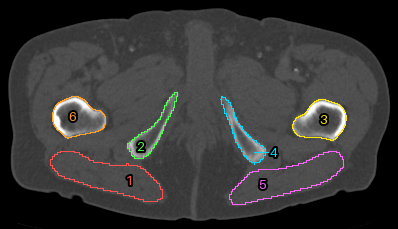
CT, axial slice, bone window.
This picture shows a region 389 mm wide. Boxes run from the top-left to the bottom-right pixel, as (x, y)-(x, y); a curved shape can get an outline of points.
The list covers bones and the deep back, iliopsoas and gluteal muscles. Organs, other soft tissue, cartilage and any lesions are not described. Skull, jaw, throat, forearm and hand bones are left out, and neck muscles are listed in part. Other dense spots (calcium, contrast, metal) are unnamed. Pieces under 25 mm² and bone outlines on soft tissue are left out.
Pelvic level.
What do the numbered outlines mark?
1: right gluteus maximus
2: right inferior pubic (ischiopubic) ramus and ischium
3: left femur
4: left inferior pubic (ischiopubic) ramus and ischium
5: left gluteus maximus
6: right femur